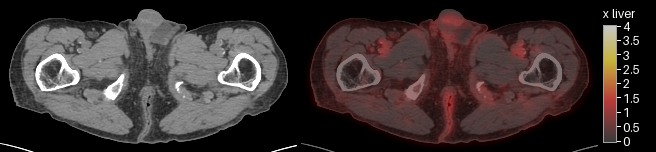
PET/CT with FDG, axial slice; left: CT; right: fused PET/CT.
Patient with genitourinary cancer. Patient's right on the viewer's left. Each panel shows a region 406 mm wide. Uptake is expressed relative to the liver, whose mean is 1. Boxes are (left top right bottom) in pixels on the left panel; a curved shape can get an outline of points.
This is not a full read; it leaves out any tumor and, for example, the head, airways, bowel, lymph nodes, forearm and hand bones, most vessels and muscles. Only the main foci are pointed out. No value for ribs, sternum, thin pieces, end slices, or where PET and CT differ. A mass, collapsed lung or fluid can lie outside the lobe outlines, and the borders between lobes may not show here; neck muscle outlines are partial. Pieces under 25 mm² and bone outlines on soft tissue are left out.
Pelvis.
[{"structure": "left gluteus maximus", "location": "(162 95 249 132)", "uptake": "mean uptake 0.3 times the liver's"}, {"structure": "right gluteus maximus", "location": "(42 94 130 131)", "uptake": "mean uptake 0.3 times the liver's"}, {"structure": "left ischium", "location": "(174 82 180 92)"}, {"structure": "right inferior pubic (ischiopubic) ramus and ischium", "location": "(103 73 125 100)", "uptake": "mean uptake 0.5 times the liver's"}, {"structure": "left femur", "location": "(218 53 260 90)", "uptake": "mean uptake 0.2 times the liver's"}, {"structure": "right femur", "location": "(35 53 78 90)", "uptake": "mean uptake 0.2 times the liver's"}]